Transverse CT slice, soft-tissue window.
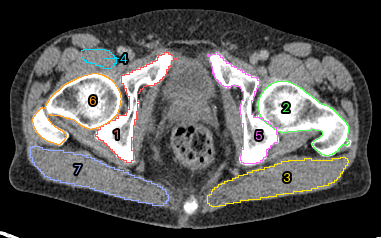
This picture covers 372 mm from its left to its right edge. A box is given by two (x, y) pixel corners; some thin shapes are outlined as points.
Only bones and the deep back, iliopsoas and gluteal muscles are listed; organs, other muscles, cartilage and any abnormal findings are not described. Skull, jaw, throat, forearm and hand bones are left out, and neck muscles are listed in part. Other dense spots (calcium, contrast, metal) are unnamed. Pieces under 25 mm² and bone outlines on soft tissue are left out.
Pelvis.
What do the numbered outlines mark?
1: right acetabulum, superior pubic ramus and ischium
2: left femur
3: left gluteus maximus
4: right iliopsoas
5: left acetabulum, superior pubic ramus and ischium
6: right femur
7: right gluteus maximus
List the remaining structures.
Coccyx or lowest sacrum: (184, 197)-(196, 213)
Left iliopsoas: (269, 54)-(305, 80)